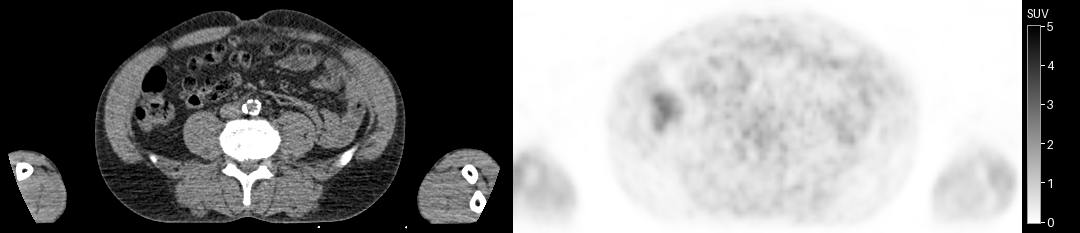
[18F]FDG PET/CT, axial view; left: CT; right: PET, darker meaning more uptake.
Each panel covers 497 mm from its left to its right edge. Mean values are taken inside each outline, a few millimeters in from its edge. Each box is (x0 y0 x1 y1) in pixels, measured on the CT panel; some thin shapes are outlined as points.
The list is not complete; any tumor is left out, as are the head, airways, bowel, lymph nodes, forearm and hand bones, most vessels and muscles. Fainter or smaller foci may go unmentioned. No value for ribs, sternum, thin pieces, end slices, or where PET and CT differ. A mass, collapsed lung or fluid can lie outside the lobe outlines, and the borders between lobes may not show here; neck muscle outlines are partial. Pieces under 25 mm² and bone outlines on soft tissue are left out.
Level of the iliac crests.
Structures:
Aorta: (249 103 256 111)
Right common iliac artery: (243 105 247 111)
IVC: (220 105 240 116)
Left paraspinal muscles: (254 172 317 213); mean SUV 0.8
Right paraspinal muscles: (178 171 242 211); mean SUV 0.7
Left psoas muscle: (280 112 313 156); mean SUV 0.7
Right psoas muscle: (184 112 219 156); mean SUV 0.7
Left iliac bone: (334 146 356 167)
Right iliac bone: (149 154 157 162)
Vertebra: (220 120 279 159) and outline 228,166 234,166 244,175 250,175 262,166 271,176 257,177 251,183 250,204 244,204 244,189 240,180 223,171; mean SUV 1.1